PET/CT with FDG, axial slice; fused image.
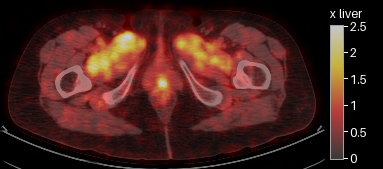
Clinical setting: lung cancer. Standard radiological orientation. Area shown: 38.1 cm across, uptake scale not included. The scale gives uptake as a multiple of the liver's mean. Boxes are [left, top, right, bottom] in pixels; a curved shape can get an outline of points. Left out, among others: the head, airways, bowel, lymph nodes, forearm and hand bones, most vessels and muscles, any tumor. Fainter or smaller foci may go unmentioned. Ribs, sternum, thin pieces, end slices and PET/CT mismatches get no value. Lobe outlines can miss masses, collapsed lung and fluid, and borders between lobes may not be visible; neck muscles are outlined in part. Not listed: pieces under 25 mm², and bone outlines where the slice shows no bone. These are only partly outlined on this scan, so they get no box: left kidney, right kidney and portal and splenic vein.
Pelvic level.
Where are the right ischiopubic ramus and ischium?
Outline 134,65 136,69 124,96 112,105 107,104 102,95 118,87.
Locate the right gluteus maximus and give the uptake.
At [47, 102, 137, 134]; about 0.5 x liver.
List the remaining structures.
Left ischiopubic ramus and ischium: outline 179,60 184,62 201,85 221,94 217,104 207,105 195,95; about 0.4 x liver
Right femur: [55, 65, 91, 97]; about 0.4 x liver
Left gluteus maximus: [196, 96, 278, 131]; about 0.4 x liver
Left iliopsoas muscle: [234, 55, 240, 60]
Left femur: [234, 60, 270, 89]; about 0.5 x liver
There is also increased uptake at [118, 33, 132, 48] and [90, 64, 97, 70] (brightest of these: peak above the display maximum of 2.5 x liver).